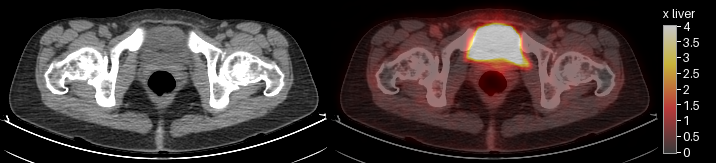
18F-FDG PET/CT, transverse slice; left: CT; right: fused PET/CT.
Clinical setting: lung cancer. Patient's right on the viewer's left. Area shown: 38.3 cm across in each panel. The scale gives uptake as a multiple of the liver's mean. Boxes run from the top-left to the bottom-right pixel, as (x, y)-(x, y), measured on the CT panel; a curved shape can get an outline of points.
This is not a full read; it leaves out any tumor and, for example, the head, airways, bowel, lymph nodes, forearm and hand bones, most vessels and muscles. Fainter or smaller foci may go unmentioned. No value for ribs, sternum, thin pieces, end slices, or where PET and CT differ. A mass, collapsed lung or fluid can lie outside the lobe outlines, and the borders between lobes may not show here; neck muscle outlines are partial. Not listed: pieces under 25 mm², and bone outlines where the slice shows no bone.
Pelvic level.
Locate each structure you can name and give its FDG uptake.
Urinary bladder (141, 36)-(189, 62) and (155, 32)-(165, 45): peak above 4 times the liver's mean, the top of the scale. The left femoral artery is at (226, 30)-(232, 36). Right femoral artery at (99, 26)-(106, 34). Left femoral vein at (215, 34)-(224, 40). The right femoral vein is at (104, 31)-(110, 37). Left gluteus maximus, (173, 98)-(275, 136), mean uptake 0.3 times the liver's. The right gluteus maximus is at outline (47, 94) (76, 99) (104, 112) (143, 119) (147, 128) (136, 132) (66, 115) (46, 103) (44, 97), mean uptake 0.3 times the liver's. Left iliopsoas (230, 32)-(255, 49): mean uptake 0.3 times the liver's. The right iliopsoas is at (77, 32)-(97, 44). The left acetabulum, superior pubic ramus and ischium are at outline (191, 33) (222, 52) (216, 59) (215, 71) (237, 83) (237, 88) (228, 94) (228, 101) (222, 108) (212, 107) (209, 103) (211, 93) (207, 60) (201, 52) (190, 48), mean uptake 0.4 times the liver's. Right acetabulum, superior pubic ramus and ischium outline (138, 29) (143, 32) (138, 48) (124, 49) (118, 58) (114, 104) (102, 106) (97, 102) (95, 87) (89, 82) (111, 70) (111, 49): mean uptake 0.5 times the liver's. Left femur, (222, 51)-(283, 96), mean uptake 0.3 times the liver's. Right femur (45, 47)-(106, 94): mean uptake 0.3 times the liver's.
Increased uptake in or close to the urinary bladder lies at (135, 23)-(197, 66); peak above 4 times the liver's mean, the top of the scale.